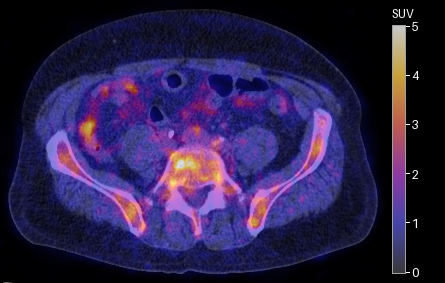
PET/CT with FDG, transverse slice; PET fused with CT.
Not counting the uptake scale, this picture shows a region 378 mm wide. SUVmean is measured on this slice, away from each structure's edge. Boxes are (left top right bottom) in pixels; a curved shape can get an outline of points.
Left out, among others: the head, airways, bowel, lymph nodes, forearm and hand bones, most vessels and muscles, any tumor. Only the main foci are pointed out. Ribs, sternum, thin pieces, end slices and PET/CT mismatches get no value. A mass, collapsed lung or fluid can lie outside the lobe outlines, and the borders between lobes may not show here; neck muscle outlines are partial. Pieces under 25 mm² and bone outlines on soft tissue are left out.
The slice passes through the pelvis.
Left iliac artery at (213 136 230 151). The right iliac artery is at (159 127 172 138). The left iliac vein is at (184 127 213 146), SUVmean 1.9. Right iliac vein: (161 138 175 154). Left deep back muscles, (207 212 244 248), SUVmean 0.9. Right deep back muscles (150 210 192 248): SUVmean 1.0. Left gluteus medius (268 138 341 226): SUVmean 1.0. The right gluteus medius is at (53 175 124 228), SUVmean 0.9. The left psoas is at (233 127 275 169), SUVmean 1.1. Left iliacus outline 308,124 309,151 300,169 273,185 259,185 264,176 290,162 298,152: SUVmean 1.1. Right psoas, (121 127 160 172), SUVmean 1.0. Right iliacus, outline 79,155 83,156 93,169 120,176 129,186 119,188 102,182 82,165, SUVmean 1.0. Left ilium outline 318,107 330,116 326,149 320,163 273,199 264,216 263,228 251,235 247,228 251,201 259,190 284,183 304,165: SUVmean 2.5. Right ilium, outline 59,129 66,132 76,162 85,172 105,186 132,195 140,207 144,223 140,235 131,232 121,207 112,198 51,166 47,144, SUVmean 2.3. The sacrum is at (145 198 152 205) and (239 195 244 202). The vertebra is at (153 147 240 234), SUVmean 3.2.